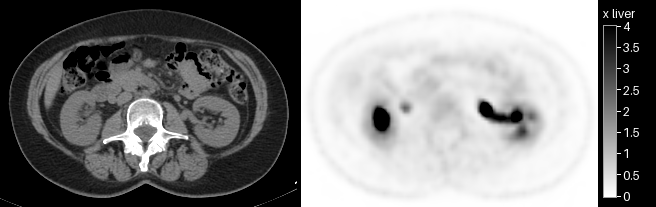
PET/CT with FDG, axial slice; left: CT; right: PET, darker meaning more uptake.
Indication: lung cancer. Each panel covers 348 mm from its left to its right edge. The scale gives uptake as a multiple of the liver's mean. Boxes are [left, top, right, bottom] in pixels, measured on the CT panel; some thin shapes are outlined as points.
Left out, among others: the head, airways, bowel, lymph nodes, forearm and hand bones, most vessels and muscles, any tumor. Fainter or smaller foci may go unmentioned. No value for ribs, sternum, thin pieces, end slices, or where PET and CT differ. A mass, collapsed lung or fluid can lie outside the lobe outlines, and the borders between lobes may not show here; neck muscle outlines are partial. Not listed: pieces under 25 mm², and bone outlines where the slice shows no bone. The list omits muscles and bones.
Abdomen.
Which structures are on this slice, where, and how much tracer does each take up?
Left kidney, [193, 96, 239, 147], mean uptake 1.6 times the liver's. Right kidney [60, 90, 101, 144]: mean uptake 1.8 times the liver's. The liver is at [44, 66, 61, 107]. The aorta is at [124, 80, 137, 90]. Inferior vena cava at [117, 91, 130, 103].
Increased uptake in or close to the left kidney lies at [177, 100, 233, 138]; peak above 4 times the liver's mean, the top of the scale. On PET there is increased uptake at [70, 105, 89, 134] and [102, 106, 107, 110], in or next to the right kidney (highest among them: peak above 4 times the liver's mean, the top of the scale).